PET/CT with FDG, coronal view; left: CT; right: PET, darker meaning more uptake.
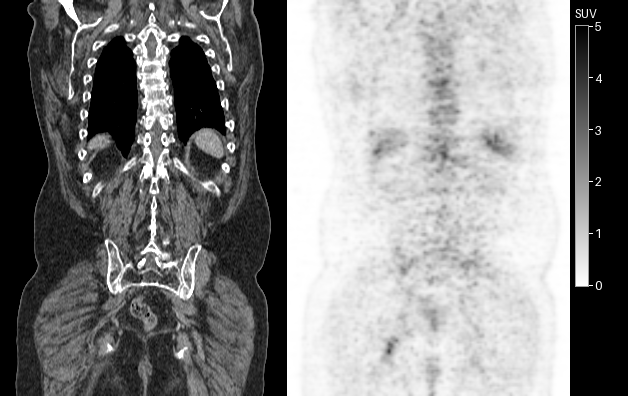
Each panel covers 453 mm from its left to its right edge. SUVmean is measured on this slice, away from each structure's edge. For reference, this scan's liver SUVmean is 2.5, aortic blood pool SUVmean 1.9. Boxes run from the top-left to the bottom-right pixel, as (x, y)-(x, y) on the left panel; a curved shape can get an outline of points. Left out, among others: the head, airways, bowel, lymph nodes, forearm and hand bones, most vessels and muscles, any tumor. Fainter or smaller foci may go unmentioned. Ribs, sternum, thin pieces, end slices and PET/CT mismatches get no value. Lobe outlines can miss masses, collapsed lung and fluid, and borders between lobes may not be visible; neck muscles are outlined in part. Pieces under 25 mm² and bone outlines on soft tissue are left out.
The plane lies in the back part of the trunk.
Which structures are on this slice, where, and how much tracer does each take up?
Outlined structures:
Liver: (88, 135)-(109, 149)
Lower lobe of the left lung: (169, 38)-(224, 142); mean SUV 0.7, well below the liver
Lower lobe of the right lung: (88, 60)-(136, 155); mean SUV 0.6, well below the liver
Upper lobe of the right lung: (96, 38)-(131, 70); mean SUV 0.6, well below the liver
Spleen: (195, 129)-(222, 157); mean SUV 2.3, similar to the liver
Left paraspinal muscles: (157, 175)-(203, 249) and (156, 0)-(176, 27); mean SUV 0.8
Right paraspinal muscles: (105, 182)-(148, 252) and (127, 2)-(148, 29); mean SUV 0.7
Left gluteus maximus: (198, 276)-(252, 395); mean SUV 0.6
Right gluteus maximus: (37, 261)-(97, 395); mean SUV 0.5
Left gluteus medius: (195, 250)-(214, 288); mean SUV 0.8
Right gluteus medius: (96, 244)-(107, 269); mean SUV 0.6
Left iliac bone: (179, 244)-(200, 297); mean SUV 1.1
Left ischium: (176, 347)-(186, 357)
Right iliac bone: (105, 238)-(123, 292); mean SUV 1.3
Right ischium: (107, 343)-(111, 350)
Sacrum: (118, 257)-(180, 294) and (137, 257)-(144, 267); mean SUV 0.9
Left scapula: outline (223, 0) (227, 1) (219, 15) (219, 23) (222, 37) (226, 39) (230, 51) (230, 70) (227, 68) (229, 53) (226, 50) (226, 41) (221, 38) (218, 24) (211, 18) (204, 18) (199, 12) (203, 11) (205, 15) (213, 17) (220, 12)
Right scapula: outline (58, 0) (72, 0) (72, 8) (79, 23) (92, 24) (101, 17) (95, 25) (82, 27) (77, 32) (73, 43) (73, 70) (70, 74) (72, 43) (77, 24) (67, 14) and (69, 79)-(72, 97); mean SUV 1.0
Vertebrae (parts of 17 levels): (149, 4)-(153, 10) and (149, 13)-(154, 23) and (169, 21)-(172, 27) and (141, 24)-(162, 33) and (137, 32)-(147, 42) and (154, 34)-(165, 42) and (141, 43)-(148, 61) and (154, 43)-(161, 61) and (140, 62)-(162, 76) and (140, 75)-(164, 87) and (143, 88)-(167, 102) and (146, 103)-(168, 117) and (145, 118)-(154, 128) and (160, 118)-(167, 128) and (145, 133)-(150, 145) and (161, 133)-(167, 145) and (140, 148)-(153, 177) and (157, 148)-(170, 175) and (140, 167)-(145, 179) and (163, 169)-(168, 179) and (149, 178)-(158, 192) and (151, 197)-(156, 211) and (150, 212)-(155, 226) and (150, 227)-(155, 239) and outline (149, 242) (153, 242) (156, 246) (156, 249) (161, 253) (166, 253) (165, 258) (160, 258) (154, 250) (145, 250) (144, 252) (141, 252) (145, 249); mean SUV 1.9
Right ribs: (106, 24)-(116, 31) and (124, 36)-(134, 40) and (93, 41)-(105, 50) and (134, 43)-(140, 55) and (88, 58)-(95, 67) and (137, 58)-(140, 67) and (84, 75)-(90, 83) and (84, 92)-(90, 102) and (81, 109)-(87, 119) and (141, 116)-(143, 123) and (79, 129)-(86, 138) and (138, 135)-(141, 142) and (79, 148)-(85, 159) and (123, 160)-(134, 170) and (84, 173)-(90, 181) and (93, 182)-(103, 194)
Left ribs: (187, 24)-(192, 27) and (167, 34)-(178, 40) and (196, 36)-(208, 42) and (161, 47)-(167, 57) and (206, 49)-(213, 57) and (162, 62)-(164, 65) and (211, 64)-(219, 72) and (217, 81)-(222, 89) and (220, 99)-(227, 110) and (168, 114)-(172, 125) and (225, 120)-(233, 130) and (168, 135)-(173, 142) and (227, 143)-(233, 151) and (174, 160)-(187, 174) and (221, 163)-(228, 172) and (199, 180)-(219, 192)